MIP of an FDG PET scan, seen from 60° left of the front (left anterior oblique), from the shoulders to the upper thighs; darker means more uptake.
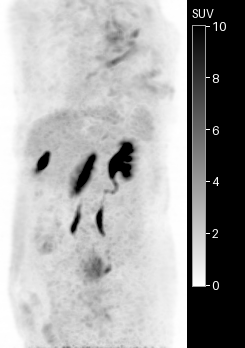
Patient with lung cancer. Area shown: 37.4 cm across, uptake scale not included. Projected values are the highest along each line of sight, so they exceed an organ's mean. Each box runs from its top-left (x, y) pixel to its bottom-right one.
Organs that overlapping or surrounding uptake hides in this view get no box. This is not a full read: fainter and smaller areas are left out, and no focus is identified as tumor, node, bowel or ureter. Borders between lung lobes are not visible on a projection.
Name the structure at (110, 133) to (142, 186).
Left kidney, peak above SUV 10, the top of the scale.
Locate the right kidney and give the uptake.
At (62, 143) to (102, 200); peak above SUV 10, the top of the scale.
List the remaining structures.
Liver: (20, 106) to (103, 192); projected value about SUV 2.5
Spleen: (127, 103) to (156, 146); projected value about SUV 2.4
An area of increased uptake lies in the chest, left of the midline, covering (99, 14) to (127, 56); peak SUV 5.8 in this picture. Focal uptake in the left lung field, in or next to the left lower lobe, at (129, 28) to (139, 39): peak SUV 5.5 in this picture. A focus of increased uptake lies in the chest, left of the midline, at (147, 70) to (156, 78); peak SUV 3.7 in this picture. Focal uptake in the chest, left of the midline, at (141, 80) to (157, 93): peak SUV 3.4 in this picture.
Further increased uptake at (32, 150) to (51, 176) (peak above SUV 10, the top of the scale) lies outside the named organs, though on this projection it may overlap them. There is also increased uptake at (75, 203) to (82, 219) on this projection (peak SUV 6.5 in this picture).